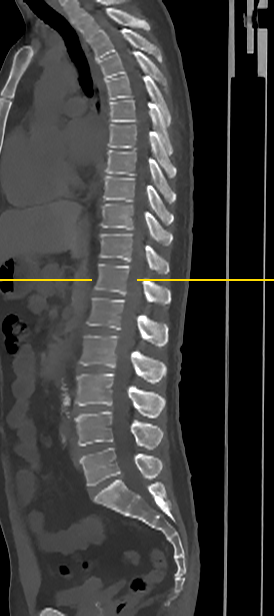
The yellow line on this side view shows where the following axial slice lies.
The slice is at T12.
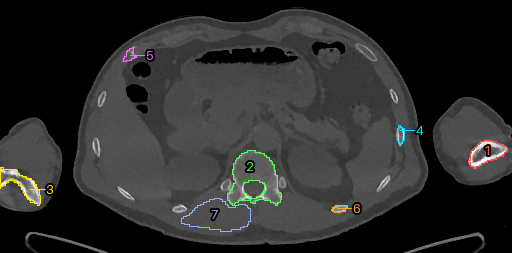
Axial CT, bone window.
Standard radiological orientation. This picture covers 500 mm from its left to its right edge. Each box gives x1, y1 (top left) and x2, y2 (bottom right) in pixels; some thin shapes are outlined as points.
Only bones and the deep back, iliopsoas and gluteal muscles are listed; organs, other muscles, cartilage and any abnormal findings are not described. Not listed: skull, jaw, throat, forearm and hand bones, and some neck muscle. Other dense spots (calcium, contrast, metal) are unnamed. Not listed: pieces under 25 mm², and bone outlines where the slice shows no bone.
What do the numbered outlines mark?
1: left humerus
2: T12 vertebra
3: right humerus
4: left 9th rib
5: right 7th rib
6: left 11th rib
7: right deep back muscles
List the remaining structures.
Left 7th rib: x1=355 y1=44 x2=376 y2=60
Left 8th rib: x1=389 y1=88 x2=397 y2=101
Left 10th rib: x1=377 y1=175 x2=390 y2=191
Left 12th rib: x1=279 y1=177 x2=285 y2=188
Right 8th rib: x1=98 y1=91 x2=105 y2=106
Right 9th rib: x1=92 y1=138 x2=99 y2=155
Right 10th rib: x1=117 y1=187 x2=133 y2=200
Right 11th rib: x1=172 y1=205 x2=187 y2=212
Right 12th rib: x1=220 y1=179 x2=231 y2=190
Left deep back muscles: x1=260 y1=199 x2=330 y2=229